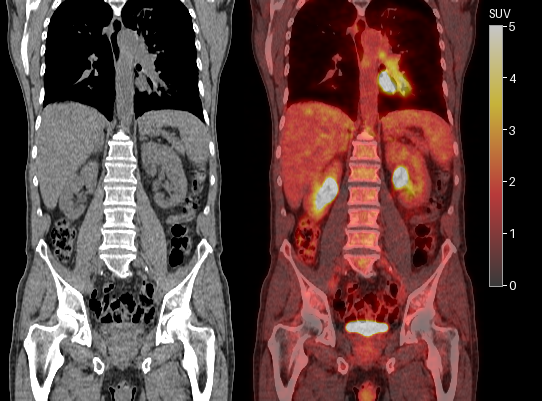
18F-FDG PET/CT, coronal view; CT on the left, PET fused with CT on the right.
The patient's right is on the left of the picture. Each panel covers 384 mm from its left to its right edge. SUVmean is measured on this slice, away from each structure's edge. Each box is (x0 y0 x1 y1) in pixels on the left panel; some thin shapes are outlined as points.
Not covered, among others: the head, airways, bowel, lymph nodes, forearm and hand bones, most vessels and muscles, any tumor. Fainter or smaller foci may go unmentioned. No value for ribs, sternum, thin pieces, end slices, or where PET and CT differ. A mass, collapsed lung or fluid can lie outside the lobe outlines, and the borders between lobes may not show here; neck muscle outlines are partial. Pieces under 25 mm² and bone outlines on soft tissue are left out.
The plane lies in the middle of the trunk.
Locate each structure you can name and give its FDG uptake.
Left adrenal gland at (140 135 143 140). Right adrenal gland: (93 133 103 153). The urinary bladder is at (101 328 139 334), peak above SUV 5, the top of the scale. Left kidney (142 142 186 207): SUVmean 2.0, similar to the liver. The right kidney is at (59 161 97 218), SUVmean 3.2, above the liver. The liver is at (37 103 106 209), SUVmean 1.9. Left lower lobe outline 158,73 168,75 198,94 202,121 199,117 186,110 150,110 144,111 141,115 135,117 135,94 144,103 147,103 150,99 158,107 163,107 167,104 171,86: SUVmean 0.6, well below the liver. Right lower lobe, (43 37 114 119), SUVmean 0.6, well below the liver. The right middle lobe is at (44 56 72 91), SUVmean 0.4, well below the liver. The left upper lobe is at (124 4 198 93), SUVmean 0.7, well below the liver. The right upper lobe is at (45 0 111 61), SUVmean 0.4, well below the liver. The pancreas is at (176 144 183 153). Spleen (142 111 207 162): SUVmean 2.1, similar to the liver. Stomach, (139 120 160 136), SUVmean 2.1, similar to the liver. The aorta is at (116 30 137 130), SUVmean 1.7, similar to the liver. The left iliac artery is at (145 266 160 288). The right iliac artery is at (86 266 94 282). The left iliac vein is at (132 257 143 265). Left external iliac vein: (154 289 161 301). Right iliac vein, (93 257 102 269) and (85 283 92 293), SUVmean 1.2, below the liver. The pulmonary artery is at (146 60 153 72) and (137 47 143 53). The left gluteus medius is at (203 255 221 318), SUVmean 0.8. Right gluteus medius (20 257 44 325): SUVmean 0.7. The left gluteus minimus is at (191 270 208 321), SUVmean 0.8. The right gluteus minimus is at (35 268 57 321), SUVmean 0.9. Left iliopsoas outline 139,184 161,230 165,247 167,273 172,274 176,268 188,262 196,253 196,261 193,267 171,289 161,288 158,279 150,271 142,256 139,223 137,220 139,202 136,198: SUVmean 0.7. Left psoas at (137 174 138 179). Right iliopsoas, outline 99,182 102,189 99,243 94,251 94,258 85,277 84,286 79,291 55,271 48,255 50,253 67,270 72,270 75,267 79,230, SUVmean 0.7. Left ilium and acetabulum, outline 203,238 212,250 202,260 192,281 190,297 188,298 190,314 188,318 172,319 167,326 167,331 172,340 156,344 156,328 158,327 164,296 174,289 194,267 198,259 198,245, SUVmean 1.3. Left inferior pubic (ischiopubic) ramus and ischium: (142 358 150 372). The right ilium and acetabulum are at outline 39,240 43,240 45,244 45,254 54,271 73,289 77,290 81,296 90,332 89,346 74,340 78,331 75,322 70,318 60,318 57,312 59,300 55,281 45,260 35,250, SUVmean 1.2. Right inferior pubic (ischiopubic) ramus and ischium: (93 358 103 374). Left femur, (166 315 213 400), SUVmean 0.7. The right femur is at (24 315 77 400), SUVmean 0.7. The left scapula is at (206 0 212 1). Right scapula, (21 28 27 72) and (26 0 39 18), SUVmean 0.7. The vertebrae (parts of 8 levels) are at (109 0 124 12) and (114 133 127 138) and (107 141 134 160) and (104 163 136 183) and (103 186 135 205) and (103 208 134 226) and (100 230 134 250) and (102 253 133 276), SUVmean 2.1. The right ribs are at (52 0 59 8) and (44 19 48 27) and (42 32 45 40) and (40 45 44 55) and (40 64 44 76) and (39 88 43 104) and (35 116 39 128) and (32 146 35 156) and (34 176 36 185) and (37 208 40 214). Left ribs: (189 9 194 18) and (192 24 197 33) and (195 41 199 50) and (197 58 201 70) and (199 82 202 96) and (203 111 208 123) and (209 142 213 155) and (211 176 213 185) and (203 206 208 213).
Increased uptake in or close to the urinary bladder lies at (102 320 143 334); peak above SUV 5, the top of the scale. Increased uptake in or close to the left kidney lies at (148 167 163 186); peak above SUV 5, the top of the scale. Increased uptake in or close to the right kidney lies at (71 178 92 209); peak above SUV 5, the top of the scale.
An area of increased uptake lies in the chest, left of the midline, next to the left lower lobe and the aorta, covering (134 56 166 96); peak above SUV 5, the top of the scale.